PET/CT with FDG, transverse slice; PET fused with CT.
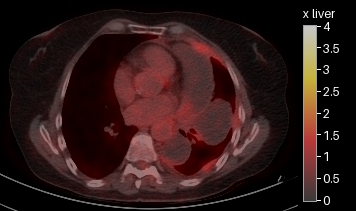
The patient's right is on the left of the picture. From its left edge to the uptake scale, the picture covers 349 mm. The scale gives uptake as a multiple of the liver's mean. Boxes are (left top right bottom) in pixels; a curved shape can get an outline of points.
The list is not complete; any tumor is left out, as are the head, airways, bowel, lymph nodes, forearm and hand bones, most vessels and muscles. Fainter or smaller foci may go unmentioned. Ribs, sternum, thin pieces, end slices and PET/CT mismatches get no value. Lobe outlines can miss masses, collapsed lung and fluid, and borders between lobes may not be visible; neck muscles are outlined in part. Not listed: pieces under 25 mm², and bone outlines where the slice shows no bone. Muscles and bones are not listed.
Chest.
[{"structure": "left lower lobe", "location": "(177 142 219 174)", "uptake": "mean uptake 0.5 times the liver's"}, {"structure": "right lower lobe", "location": "(64 113 136 178)", "uptake": "mean uptake 0.3 times the liver's"}, {"structure": "right middle lobe", "location": "(62 35 151 131)", "uptake": "mean uptake 0.2 times the liver's"}, {"structure": "left upper lobe", "location": "(213 60 234 112) and (218 129 231 153)"}, {"structure": "right upper lobe", "location": "(91 35 130 44)"}, {"structure": "left atrium", "location": "(125 95 172 123)", "uptake": "mean uptake 0.8 times the liver's"}, {"structure": "right atrium", "location": "(111 66 133 102)", "uptake": "mean uptake 0.7 times the liver's"}, {"structure": "right ventricle", "location": "(136 46 173 76)", "uptake": "mean uptake 0.7 times the liver's"}, {"structure": "aorta", "location": "(135 72 160 93) and (151 121 172 140) and (172 139 190 162)", "uptake": "mean uptake 0.7 times the liver's"}]